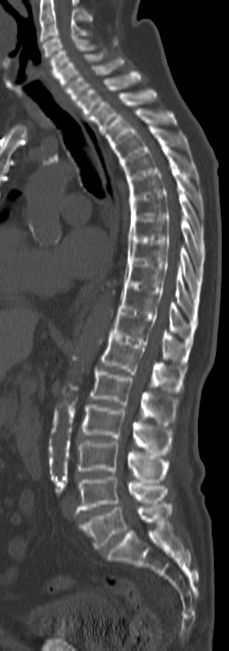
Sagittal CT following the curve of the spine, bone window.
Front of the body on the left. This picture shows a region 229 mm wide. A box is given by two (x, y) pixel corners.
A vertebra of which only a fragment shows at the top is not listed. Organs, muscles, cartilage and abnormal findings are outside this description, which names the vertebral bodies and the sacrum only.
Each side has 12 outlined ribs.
Numbering runs down from C1 and counts 12 vertebrae as thoracic, with or without ribs. That leaves six lumbar vertebrae above the sacrum. Such a spine can be numbered in other ways too.
C2: (39, 0)-(55, 23) (cut by the top edge). The C3 vertebra is at (41, 21)-(57, 37). The C4 vertebra is at (44, 39)-(61, 53). The C5 vertebra is at (50, 52)-(66, 68). C6 at (57, 66)-(75, 82). The C7 vertebra is at (67, 79)-(85, 96). T1 at (78, 92)-(99, 112). The T2 vertebra is at (92, 104)-(114, 125). T3 at (106, 119)-(127, 142). T4: (114, 135)-(142, 159). The T5 vertebra is at (123, 152)-(155, 179). T6 at (129, 172)-(162, 197). The T7 vertebra is at (131, 196)-(167, 218). T8: (132, 219)-(167, 240). T9 at (133, 240)-(167, 263). T10: (128, 264)-(164, 288). T11 at (122, 285)-(160, 316). T12 at (114, 313)-(153, 341). L1 at (104, 338)-(142, 371). The L2 vertebra is at (93, 372)-(130, 402). L3 at (83, 405)-(122, 434). L4: (80, 441)-(116, 470). The L5 vertebra is at (79, 477)-(116, 509). L6: (86, 508)-(125, 545). Sacrum and coccyx at (107, 528)-(198, 635).